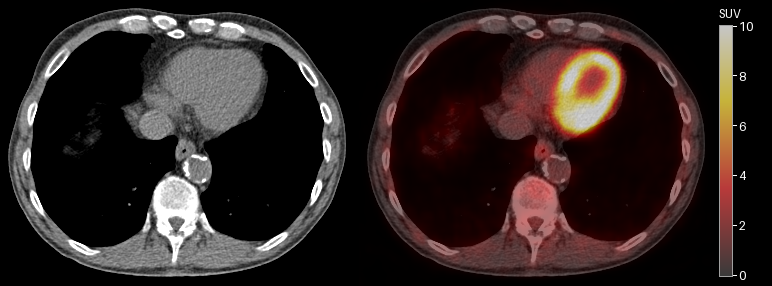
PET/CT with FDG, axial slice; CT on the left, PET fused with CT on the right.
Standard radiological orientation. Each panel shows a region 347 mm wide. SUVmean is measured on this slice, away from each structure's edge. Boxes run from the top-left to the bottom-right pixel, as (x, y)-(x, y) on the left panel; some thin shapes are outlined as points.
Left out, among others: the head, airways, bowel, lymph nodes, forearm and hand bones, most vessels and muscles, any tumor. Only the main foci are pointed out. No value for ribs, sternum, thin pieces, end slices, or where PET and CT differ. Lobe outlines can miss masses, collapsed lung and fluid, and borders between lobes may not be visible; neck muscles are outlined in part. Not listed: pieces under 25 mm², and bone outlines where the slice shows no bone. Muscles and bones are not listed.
Thoracic level.
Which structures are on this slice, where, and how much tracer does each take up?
[{"structure": "lower lobe of the left lung", "location": "(200, 114)-(323, 240)", "uptake": "mean SUV 0.5"}, {"structure": "lower lobe of the right lung", "location": "(31, 100)-(176, 245)", "uptake": "mean SUV 0.5"}, {"structure": "middle lobe of the right lung", "location": "(34, 32)-(150, 122)", "uptake": "mean SUV 0.3"}, {"structure": "upper lobe of the left lung", "location": "(248, 44)-(323, 128)", "uptake": "mean SUV 0.4"}, {"structure": "heart muscle", "location": "outline (233, 50) (247, 50) (261, 61) (263, 91) (243, 123) (226, 133) (210, 133) (194, 117) (194, 100) (208, 70)", "uptake": "mean SUV 8.4"}, {"structure": "right atrium", "location": "(148, 92)-(175, 113)"}, {"structure": "left ventricle", "location": "(207, 58)-(256, 120)", "uptake": "mean SUV 6.1"}, {"structure": "right ventricle", "location": "(160, 46)-(232, 105)", "uptake": "mean SUV 2.0"}, {"structure": "aorta", "location": "(184, 155)-(212, 182)", "uptake": "mean SUV 1.3"}, {"structure": "IVC", "location": "(139, 110)-(173, 139)", "uptake": "mean SUV 1.3"}]